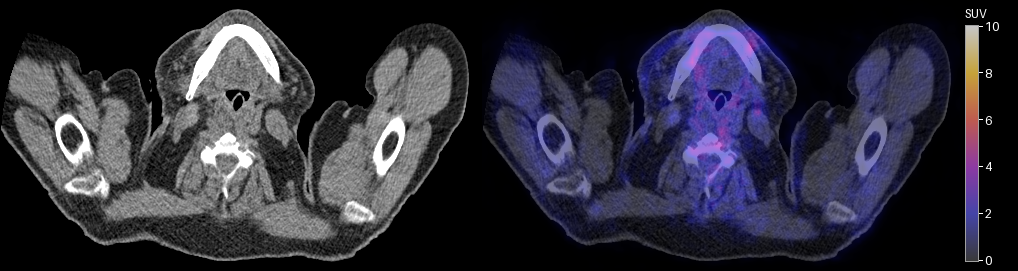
18F-FDG PET/CT, transverse slice; CT on the left, PET fused with CT on the right.
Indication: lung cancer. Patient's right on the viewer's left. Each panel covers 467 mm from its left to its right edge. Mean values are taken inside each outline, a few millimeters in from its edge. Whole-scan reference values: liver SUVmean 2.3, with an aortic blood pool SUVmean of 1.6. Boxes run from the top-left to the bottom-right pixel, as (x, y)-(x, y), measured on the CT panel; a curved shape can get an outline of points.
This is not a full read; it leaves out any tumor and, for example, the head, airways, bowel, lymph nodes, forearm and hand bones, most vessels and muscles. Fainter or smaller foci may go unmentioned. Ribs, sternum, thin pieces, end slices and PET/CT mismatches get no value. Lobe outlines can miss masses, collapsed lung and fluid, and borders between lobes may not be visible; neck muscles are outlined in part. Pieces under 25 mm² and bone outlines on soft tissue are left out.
Level of the middle cervical spine.
Right clavicle at (97, 179)-(108, 195). The left humerus is at (373, 115)-(404, 177), SUVmean 1.0. Right humerus (55, 114)-(91, 164): SUVmean 0.9. Left scapula: (347, 201)-(373, 222). Right scapula (65, 170)-(102, 194): SUVmean 0.5. The cervical vertebrae (parts of three levels) are at (220, 132)-(234, 142) and (201, 142)-(253, 167) and (223, 172)-(233, 178) and (223, 188)-(227, 196).
A focus of increased uptake lies at the level of the middle of the neck, over 4 cm in front of the spine, left of the midline, at (264, 38)-(272, 54); peak SUV 4.3 in this picture. Focal uptake at the level of the middle of the neck, over 4 cm in front of the spine, at (207, 47)-(219, 79): peak SUV 4.3 in this picture.